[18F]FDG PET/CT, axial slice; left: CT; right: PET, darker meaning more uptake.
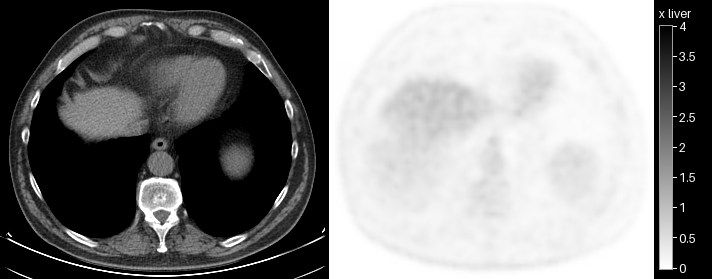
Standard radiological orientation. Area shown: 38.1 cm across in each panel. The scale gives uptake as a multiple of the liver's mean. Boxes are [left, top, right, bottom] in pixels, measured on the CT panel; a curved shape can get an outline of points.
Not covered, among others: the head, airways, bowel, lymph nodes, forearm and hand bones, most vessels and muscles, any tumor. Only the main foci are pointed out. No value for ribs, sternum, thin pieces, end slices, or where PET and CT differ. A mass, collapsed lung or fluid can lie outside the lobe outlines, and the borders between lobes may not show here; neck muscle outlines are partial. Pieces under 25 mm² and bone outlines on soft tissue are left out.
Lower chest and upper abdomen.
Structures:
Liver: [59, 87, 140, 137]; mean uptake on this slice 0.8 times the whole liver's mean
Left lower lobe: [177, 89, 290, 236]; mean uptake 0.2 times the liver's
Right lower lobe: [28, 101, 149, 237]; mean uptake 0.3 times the liver's
Right middle lobe: outline 83,55 85,55 76,62 71,73 63,79 61,87 52,100 41,104 39,101 46,87
Left upper lobe: [241, 64, 275, 95]
Spleen: [221, 144, 252, 177]
Myocardium: [172, 59, 226, 124]; mean uptake 0.5 times the liver's
Left ventricle: [203, 68, 214, 85]
Right ventricle: [148, 56, 201, 96]; mean uptake 0.3 times the liver's
Aorta: [148, 151, 173, 175]; mean uptake 0.5 times the liver's
Inferior vena cava: [115, 120, 145, 136]; mean uptake 0.6 times the liver's
Left deep back muscles: [168, 230, 210, 253]; mean uptake 0.2 times the liver's
Right deep back muscles: [111, 231, 156, 253]; mean uptake 0.2 times the liver's
Vertebrae (parts of two levels): outline 150,179 170,180 174,182 177,187 175,188 169,183 161,182 153,182 145,185 140,197 142,205 145,208 149,209 155,209 159,207 165,208 174,205 178,200 178,204 175,210 176,219 170,221 167,220 171,212 165,208 158,208 152,212 152,215 157,220 157,222 147,220 145,218 145,213 141,209 139,203 140,188 143,182 and outline 171,221 176,223 167,230 164,236 163,244 165,250 159,251 159,236 150,225 155,223 162,226
Right ribs: [31, 92, 38, 107] and [22, 128, 29, 143] and [30, 174, 41, 198] and [66, 229, 97, 246]
Left ribs: [256, 59, 270, 77] and [286, 101, 292, 118] and [292, 142, 296, 157] and [274, 186, 287, 207] and [221, 235, 245, 246]